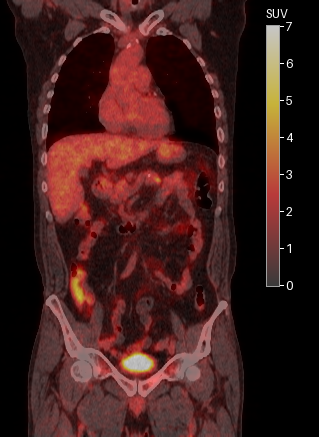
[18F]FDG PET/CT, coronal reformat; PET fused with CT.
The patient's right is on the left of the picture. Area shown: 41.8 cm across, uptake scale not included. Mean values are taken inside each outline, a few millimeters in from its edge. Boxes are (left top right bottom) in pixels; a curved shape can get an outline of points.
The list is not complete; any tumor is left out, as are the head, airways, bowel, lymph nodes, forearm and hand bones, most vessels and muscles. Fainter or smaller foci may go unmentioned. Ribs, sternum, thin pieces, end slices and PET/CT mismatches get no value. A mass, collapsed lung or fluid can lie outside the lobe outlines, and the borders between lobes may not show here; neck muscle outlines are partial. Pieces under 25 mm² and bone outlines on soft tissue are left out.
The plane lies in the middle of the trunk.
Urinary bladder, (119 353 156 374), peak over SUV 7, where the scale ends. Gallbladder at (79 169 87 175). Liver, (46 133 166 222), SUVmean about 2.7. The left lower lobe is at (170 128 217 151), SUVmean about 0.1. Right lower lobe outline 80,122 91,122 92,124 97,122 103,130 70,132 56,138 46,147 48,129 60,128 67,124 79,124: SUVmean about 0.6. Right middle lobe (48 83 104 128): SUVmean about 0.5. The left upper lobe is at (146 36 214 130), SUVmean about 0.5. Right upper lobe (56 34 112 85): SUVmean about 0.6. The pancreas is at (109 178 126 203) and (144 171 159 185), SUVmean about 2.2. The stomach is at (156 143 185 162), SUVmean about 2.4. Left thyroid lobe at (133 0 143 10). Right thyroid lobe, (120 0 132 12), SUVmean about 1.5. The myocardium is at outline 144,98 159,98 165,103 171,116 171,128 166,134 162,136 142,136 132,127 130,118 142,131 162,131 165,127 165,116 160,107 157,104 145,102, SUVmean about 1.6. The right atrium is at (97 88 129 132), SUVmean about 2.1. Left ventricle (130 99 165 130): SUVmean about 2.1. Aorta, (111 43 143 108), SUVmean about 2.3. Left external iliac artery at (171 339 175 344). Right common iliac artery: (120 255 135 277). Right external iliac artery: (99 339 105 344). The left external iliac vein is at (168 343 174 353). Right external iliac vein at (103 339 108 350). The portal and splenic vein is at (123 174 143 194) and (99 158 105 160). The pulmonary artery is at (133 66 150 89), SUVmean about 2.3. Left gluteus medius, (217 317 232 361), SUVmean about 0.6. Right gluteus medius (37 323 51 359): SUVmean about 0.6. Left gluteus minimus (210 323 222 368): SUVmean about 0.8. Right gluteus minimus, (51 315 61 355), SUVmean about 0.7. Left iliopsoas, (172 315 209 352) and (191 375 211 402), SUVmean about 0.8. The right iliopsoas is at (64 308 101 348) and (60 381 80 408), SUVmean about 0.8. Left ilium, acetabulum and pubic bone outline 221,300 226,302 225,310 219,312 211,323 208,341 209,350 206,355 191,359 183,371 182,378 177,378 176,380 161,378 145,397 139,395 139,381 144,381 157,373 174,354 192,354 194,352 205,324 210,320: SUVmean about 1.4. Right ilium, acetabulum and pubic bone, outline 50,294 55,294 70,329 79,344 87,349 99,351 125,379 134,381 135,391 133,395 127,395 127,392 113,376 95,378 92,368 90,370 86,363 74,355 73,357 70,355 65,346 60,321 50,306 46,305 46,298, SUVmean about 1.2. Left clavicle, (139 9 162 35), SUVmean about 1.1. Right clavicle, (100 9 126 31), SUVmean about 0.9. The left femur is at (185 364 199 382). The right femur is at (70 360 91 382), SUVmean about 0.7. The right ribs are at (94 28 108 33) and (74 38 80 46) and (59 56 64 65) and (51 73 57 82) and (48 92 52 97) and (43 105 49 113) and (42 124 47 138) and (41 152 45 164) and (42 182 45 190) and (46 210 49 217). The left ribs are at (157 28 171 35) and (183 39 190 48) and (197 58 204 65) and (205 75 212 83) and (211 90 217 97) and (214 107 220 117) and (217 128 222 142) and (219 154 223 166) and (219 180 222 190).
Further areas of uptake in the abdomen or pelvis: (73 279 82 301); peak SUV 5.1 in this picture.